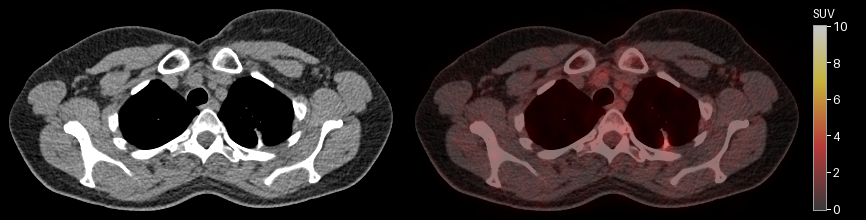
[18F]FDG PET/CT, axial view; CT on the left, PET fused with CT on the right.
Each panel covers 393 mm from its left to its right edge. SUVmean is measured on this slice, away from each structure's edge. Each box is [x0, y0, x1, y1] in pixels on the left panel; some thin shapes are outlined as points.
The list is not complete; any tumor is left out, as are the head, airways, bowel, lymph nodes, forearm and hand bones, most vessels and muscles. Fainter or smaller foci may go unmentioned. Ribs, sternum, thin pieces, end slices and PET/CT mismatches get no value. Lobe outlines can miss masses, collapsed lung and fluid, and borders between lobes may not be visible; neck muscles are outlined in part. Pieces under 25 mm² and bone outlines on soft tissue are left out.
Thoracic level.
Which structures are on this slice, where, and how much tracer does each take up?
Left upper lobe, [219, 78, 293, 147], SUVmean about 0.7. Right upper lobe [119, 81, 198, 147]: SUVmean about 0.6. The left deep back muscles are at [208, 155, 235, 175], SUVmean about 0.8. Right deep back muscles, [165, 155, 198, 175], SUVmean about 0.6. The left clavicle is at [213, 49, 242, 72], SUVmean about 1.5. The right clavicle is at [157, 50, 188, 73], SUVmean about 1.2. Left scapula: outline 328,120 340,120 342,123 326,133 313,160 313,168 319,178 311,182 308,172 297,168 279,174 268,183 266,180 274,171 296,164 316,148 322,126. The right scapula is at outline 72,120 84,127 98,150 121,162 125,169 102,160 92,168 94,185 82,183 85,169 80,143 64,130 64,125, SUVmean about 1.2. The vertebrae (parts of two levels) are at [193, 110, 222, 132] and outline 195,131 195,140 201,147 206,150 219,138 224,147 235,152 237,160 229,159 218,150 212,151 205,159 189,150 172,155 172,149 188,141, SUVmean about 1.6. The right ribs are at [131, 81, 149, 93] and [110, 114, 118, 130] and outline 190,128 188,136 170,148 160,150 147,158 134,157 133,155 139,150 153,150 161,147 and [114, 138, 126, 149]. Left ribs at [251, 71, 273, 86] and [293, 102, 304, 120] and outline 223,129 227,136 244,151 259,151 272,155 272,157 264,160 245,158 244,151 243,158 240,157 223,139 and [288, 133, 299, 146].